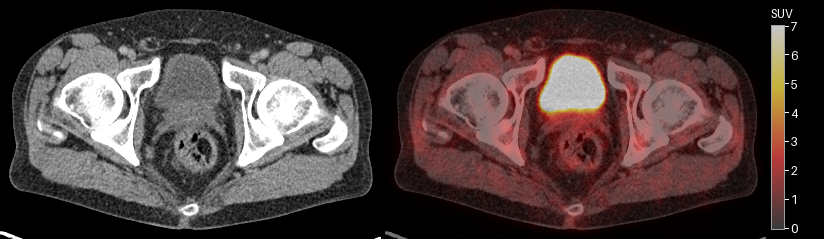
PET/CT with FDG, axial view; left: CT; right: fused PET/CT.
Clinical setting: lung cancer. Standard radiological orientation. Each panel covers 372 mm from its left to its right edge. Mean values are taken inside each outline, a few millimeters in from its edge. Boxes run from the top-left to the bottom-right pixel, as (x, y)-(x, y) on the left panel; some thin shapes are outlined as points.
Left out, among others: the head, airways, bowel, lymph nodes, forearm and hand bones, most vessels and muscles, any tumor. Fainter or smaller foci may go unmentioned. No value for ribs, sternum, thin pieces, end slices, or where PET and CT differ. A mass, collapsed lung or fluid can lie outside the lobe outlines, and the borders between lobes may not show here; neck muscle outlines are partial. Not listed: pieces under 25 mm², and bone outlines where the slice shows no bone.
The slice passes through the pelvis.
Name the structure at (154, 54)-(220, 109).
Urinary bladder, peak above SUV 7, the top of the scale.
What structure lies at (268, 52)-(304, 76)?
Left iliopsoas, SUVmean 0.9.
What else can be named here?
Left femoral vein: (250, 52)-(260, 63)
Right gluteus maximus: (31, 143)-(164, 206); SUVmean 0.9
Left femur: (257, 79)-(320, 134) and (315, 117)-(346, 151); SUVmean 0.6
Right femoral artery: (119, 46)-(127, 54)
Left femoral artery: (259, 49)-(267, 57)
Right femur: (56, 72)-(123, 130); SUVmean 0.6
Right gluteus medius: (30, 97)-(46, 131)
Left gluteus maximus: (216, 154)-(351, 205); SUVmean 0.9
Coccyx or lowest sacrum: (181, 204)-(197, 214)
Left acetabulum, superior pubic ramus and ischium: outline (222, 61) (263, 75) (264, 83) (255, 92) (251, 114) (255, 120) (261, 118) (280, 130) (283, 138) (281, 143) (246, 165) (238, 163) (245, 139) (242, 97) (222, 79); SUVmean 1.2
Right acetabulum, superior pubic ramus and ischium: outline (156, 58) (160, 60) (157, 80) (138, 98) (132, 129) (132, 148) (138, 162) (133, 165) (115, 149) (93, 139) (91, 132) (95, 127) (127, 116) (130, 97) (118, 82) (118, 75) (124, 70) (151, 64); SUVmean 1.3
Right femoral vein: (127, 49)-(135, 59)
Right iliopsoas: (81, 49)-(118, 68); SUVmean 1.0
Right gluteus minimus: (42, 112)-(52, 122)